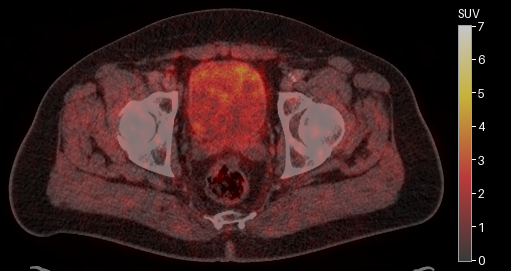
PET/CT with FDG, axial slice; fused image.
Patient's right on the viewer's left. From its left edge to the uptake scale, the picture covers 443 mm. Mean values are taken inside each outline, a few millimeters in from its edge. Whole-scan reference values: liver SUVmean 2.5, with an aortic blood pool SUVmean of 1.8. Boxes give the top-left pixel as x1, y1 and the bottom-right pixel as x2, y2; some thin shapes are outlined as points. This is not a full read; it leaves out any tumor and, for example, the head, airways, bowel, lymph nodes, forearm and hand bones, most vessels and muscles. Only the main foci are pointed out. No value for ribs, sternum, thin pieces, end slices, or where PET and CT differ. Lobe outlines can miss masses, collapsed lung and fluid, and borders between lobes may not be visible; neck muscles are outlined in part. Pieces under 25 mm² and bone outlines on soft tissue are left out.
The slice passes through the pelvis.
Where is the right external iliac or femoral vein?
At x1=163 y1=77 x2=174 y2=88.
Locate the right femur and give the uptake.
At x1=120 y1=110 x2=153 y2=143; SUVmean 0.5.
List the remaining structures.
Left external iliac or femoral vein: x1=280 y1=75 x2=293 y2=88
Right gluteus maximus: x1=52 y1=165 x2=204 y2=239; SUVmean 0.8
Left gluteus medius: x1=348 y1=118 x2=384 y2=173; SUVmean 1.0
Left external iliac or femoral artery: x1=291 y1=69 x2=304 y2=80
Urinary bladder: x1=189 y1=61 x2=265 y2=145; peak SUV 4.1 in this picture
Right external iliac or femoral artery: x1=148 y1=71 x2=162 y2=82
Left iliopsoas: x1=303 y1=68 x2=345 y2=97; SUVmean 0.8
Right gluteus minimus: outline 97,115 127,160 125,164 111,159 95,140 92,128; SUVmean 1.2
Left gluteus minimus: outline 362,106 367,109 364,134 347,157 340,160 340,151 357,122 358,111; SUVmean 1.0
Left hip bone around the acetabulum: x1=278 y1=91 x2=331 y2=178; SUVmean 0.8
Right gluteus medius: x1=60 y1=108 x2=102 y2=171; SUVmean 1.0
Right ilium and acetabulum: x1=118 y1=91 x2=177 y2=176; SUVmean 0.6
Sacrum: x1=207 y1=211 x2=255 y2=228; SUVmean 0.6
Right iliopsoas: x1=103 y1=69 x2=150 y2=97; SUVmean 0.9
Left femur: x1=298 y1=103 x2=344 y2=150; SUVmean 0.6
Left gluteus maximus: x1=254 y1=157 x2=401 y2=236; SUVmean 0.8